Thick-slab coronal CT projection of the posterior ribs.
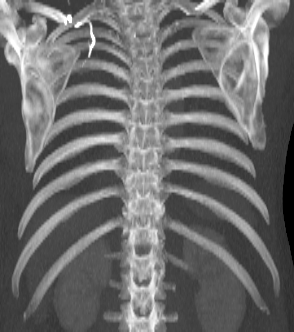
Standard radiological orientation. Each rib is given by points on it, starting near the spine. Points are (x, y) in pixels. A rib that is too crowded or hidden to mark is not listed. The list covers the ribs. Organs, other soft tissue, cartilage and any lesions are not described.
Right 1st rib: (103, 7) (84, 10)
Left 1st rib: (185, 11)
Right 2nd rib: (107, 20) (66, 23)
Left 2nd rib: (204, 10)
Right 3rd rib: (112, 36) (90, 31) (70, 36)
Left 3rd rib: (169, 30) (187, 22) (208, 22)
Right 4th rib: (115, 50) (93, 45) (74, 46)
Left 4th rib: (173, 48) (192, 43)
Right 5th rib: (117, 71) (96, 63) (75, 68)
Left 5th rib: (176, 71) (196, 65)
Right 6th rib: (117, 93) (96, 88) (75, 92)
Left 6th rib: (175, 93) (196, 90) (217, 93)
Right 7th rib: (116, 115) (96, 114) (75, 118)
Left 7th rib: (195, 118) (216, 120)
Right 8th rib: (115, 138) (94, 139) (72, 149)
Left 8th rib: (173, 143) (194, 143) (214, 148)
Right 9th rib: (114, 163) (93, 168) (71, 177)
Left 9th rib: (172, 164) (192, 168) (213, 175)
Right 10th rib: (113, 190) (92, 198) (72, 208)
Left 10th rib: (171, 187) (192, 194) (213, 205)
Right 11th rib: (113, 223) (93, 236) (72, 252)
Left 11th rib: (172, 225) (193, 235) (213, 247)
Right 12th rib: (113, 255)
Left 12th rib: (171, 258) (192, 269)